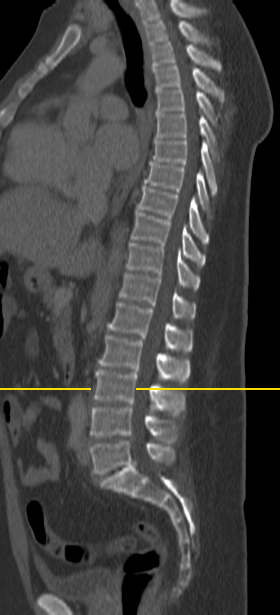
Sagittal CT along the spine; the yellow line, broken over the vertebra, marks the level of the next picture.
The slice is at L3.
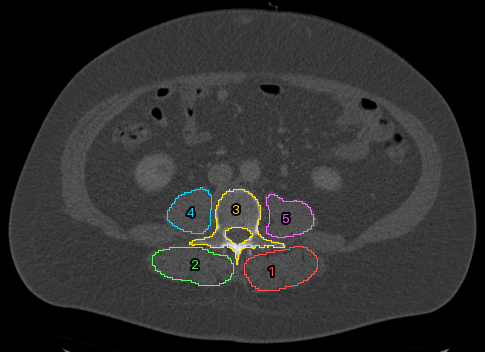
Transverse CT slice, bone window.
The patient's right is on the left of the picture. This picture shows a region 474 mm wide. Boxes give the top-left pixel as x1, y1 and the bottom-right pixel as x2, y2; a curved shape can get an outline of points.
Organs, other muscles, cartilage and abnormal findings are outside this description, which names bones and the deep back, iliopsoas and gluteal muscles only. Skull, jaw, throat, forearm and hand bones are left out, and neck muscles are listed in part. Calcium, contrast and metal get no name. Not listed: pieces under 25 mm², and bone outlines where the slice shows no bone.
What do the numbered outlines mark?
1: left deep back muscles
2: right deep back muscles
3: L3 vertebra
4: right psoas
5: left psoas